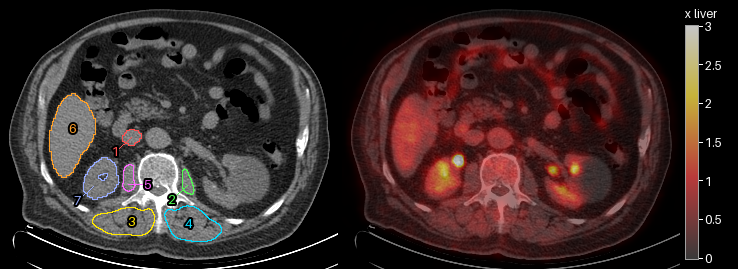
FDG PET/CT, axial slice; left: CT; right: fused PET/CT.
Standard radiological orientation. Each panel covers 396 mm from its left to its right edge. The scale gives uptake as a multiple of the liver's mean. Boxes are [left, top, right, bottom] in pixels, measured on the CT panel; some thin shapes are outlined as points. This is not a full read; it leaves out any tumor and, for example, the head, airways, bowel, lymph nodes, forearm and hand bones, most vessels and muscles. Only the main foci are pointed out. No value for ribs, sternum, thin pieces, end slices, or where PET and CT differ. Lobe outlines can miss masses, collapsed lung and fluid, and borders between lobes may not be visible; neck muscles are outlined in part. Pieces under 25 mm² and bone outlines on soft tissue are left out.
Abdomen.
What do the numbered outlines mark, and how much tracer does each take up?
1: IVC, about 0.8 x liver
2: left psoas muscle
3: right paraspinal muscles, about 0.5 x liver
4: left paraspinal muscles, about 0.4 x liver
5: right psoas muscle, about 0.5 x liver
6: liver, here 0.9 times the whole liver's mean
7: right kidney, about 1.4 x liver
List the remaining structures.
Left kidney: [203, 155, 267, 207]; about 0.5 x liver
Pancreas: [126, 97, 164, 118]; about 0.6 x liver
Aorta: [145, 127, 169, 147]; about 0.8 x liver
Vertebrae (parts of two levels): outline 151,154 164,154 173,158 177,168 175,188 192,203 191,205 179,200 173,205 165,197 160,201 160,219 152,198 147,197 143,204 135,200 123,204 138,191 139,165 143,158 and [161, 199, 170, 206]; about 0.8 x liver
Right ribs: [41, 162, 51, 183] and [73, 203, 87, 210]
Left ribs: [297, 138, 307, 155] and [265, 199, 283, 215] and [226, 219, 243, 223]
On PET there is increased uptake at [208, 167, 212, 172] and [230, 166, 235, 172], in or next to the left kidney (highest among them: up to 2.6 x liver). On PET there is increased uptake at [99, 165, 105, 177] and [111, 155, 121, 166], in or next to the right kidney (brightest of these: peak above the display maximum of 3 x liver).